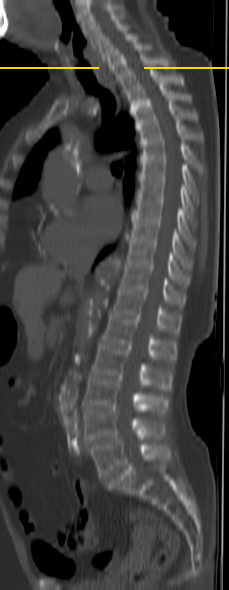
Sagittal CT along the spine; the yellow line, broken over the vertebra, marks the level of the next picture.
The line runs through the body of C7.
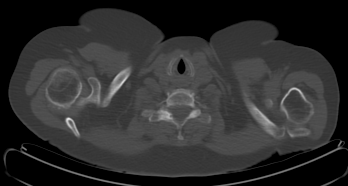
Transverse CT slice, bone window.
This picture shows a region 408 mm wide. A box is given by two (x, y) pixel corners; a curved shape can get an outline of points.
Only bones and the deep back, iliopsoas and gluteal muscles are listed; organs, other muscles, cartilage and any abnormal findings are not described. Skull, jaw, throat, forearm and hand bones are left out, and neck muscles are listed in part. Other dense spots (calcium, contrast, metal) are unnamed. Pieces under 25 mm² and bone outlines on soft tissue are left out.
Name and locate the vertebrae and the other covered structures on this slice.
Anatomy:
- Part of C6: (174, 89)-(188, 93)
- C7: (156, 92)-(206, 108) and (184, 113)-(197, 120)
- Part of T1: (149, 110)-(171, 120) and (191, 110)-(210, 122)
- Right rib 1: (142, 110)-(152, 115)
- Left clavicle: outline (252, 105) (276, 126) (283, 126) (284, 133) (278, 137) (268, 132) (253, 114)
- Right clavicle: outline (125, 69) (129, 70) (126, 78) (108, 102) (101, 106) (102, 98) (110, 85) (117, 75)
- Left humerus: (281, 87)-(313, 124)
- Right humerus: (45, 68)-(82, 108)
- Left scapula: (285, 123)-(308, 136)
- Right scapula: (73, 78)-(101, 107) and (64, 117)-(78, 135)
- Left paraspinal muscles (part): (185, 120)-(205, 140)
- Right paraspinal muscles (part): (149, 122)-(173, 141)